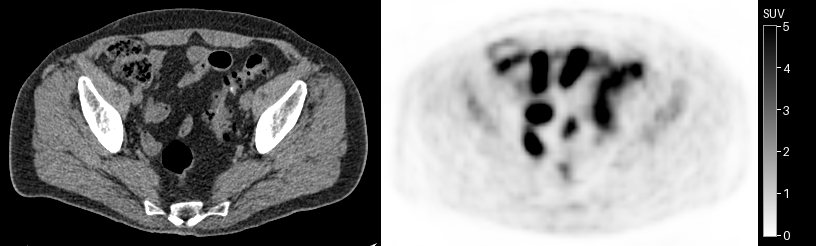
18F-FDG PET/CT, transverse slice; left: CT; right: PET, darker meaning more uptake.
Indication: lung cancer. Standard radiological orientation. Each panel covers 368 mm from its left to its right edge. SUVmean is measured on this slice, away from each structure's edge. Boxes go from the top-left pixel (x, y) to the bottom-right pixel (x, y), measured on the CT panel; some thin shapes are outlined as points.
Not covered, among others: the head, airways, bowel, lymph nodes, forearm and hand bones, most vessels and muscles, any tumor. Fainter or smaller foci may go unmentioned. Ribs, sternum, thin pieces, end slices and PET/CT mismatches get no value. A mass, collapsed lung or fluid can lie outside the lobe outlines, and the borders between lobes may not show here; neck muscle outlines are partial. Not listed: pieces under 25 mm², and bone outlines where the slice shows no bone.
Pelvis.
On this slice:
- Left external iliac artery: (246, 90) to (252, 95)
- Left external iliac vein: (239, 93) to (250, 110)
- Right external iliac vein: (131, 90) to (142, 104)
- Left gluteus maximus: outline (333, 151) (338, 151) (339, 169) (332, 181) (280, 199) (244, 218) (231, 215) (234, 205) (269, 176) (293, 170); mean SUV 0.5
- Right gluteus maximus: outline (39, 139) (82, 167) (121, 185) (138, 200) (142, 215) (133, 218) (108, 202) (43, 178) (36, 162) (36, 142); mean SUV 0.5
- Left gluteus medius: (276, 83) to (342, 166); mean SUV 0.6
- Right gluteus medius: (36, 80) to (82, 155) and (89, 157) to (98, 164); mean SUV 0.6
- Left gluteus minimus: outline (317, 82) (325, 85) (312, 119) (295, 139) (285, 144) (283, 140) (302, 116) (311, 86); mean SUV 0.6
- Right gluteus minimus: outline (63, 74) (73, 80) (79, 110) (90, 126) (96, 144) (77, 129) (66, 109) (60, 92); mean SUV 0.8
- Left iliopsoas muscle: (251, 63) to (305, 112); mean SUV 0.9
- Right iliopsoas muscle: (77, 62) to (128, 110); mean SUV 0.9
- Left iliac bone: (255, 81) to (306, 154); mean SUV 1.5
- Right iliac bone: (78, 76) to (122, 152); mean SUV 1.5
- Sacrum: (167, 202) to (228, 226) and (144, 201) to (163, 213); mean SUV 0.9
There is also increased uptake at (212, 63) to (260, 127), (178, 48) to (209, 87), (149, 51) to (167, 94), (144, 103) to (171, 124), (143, 128) to (161, 155) and (116, 55) to (142, 71) (highest among them: peak above the display maximum of SUV 5).